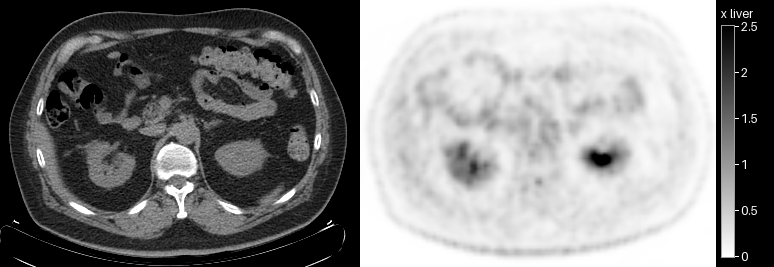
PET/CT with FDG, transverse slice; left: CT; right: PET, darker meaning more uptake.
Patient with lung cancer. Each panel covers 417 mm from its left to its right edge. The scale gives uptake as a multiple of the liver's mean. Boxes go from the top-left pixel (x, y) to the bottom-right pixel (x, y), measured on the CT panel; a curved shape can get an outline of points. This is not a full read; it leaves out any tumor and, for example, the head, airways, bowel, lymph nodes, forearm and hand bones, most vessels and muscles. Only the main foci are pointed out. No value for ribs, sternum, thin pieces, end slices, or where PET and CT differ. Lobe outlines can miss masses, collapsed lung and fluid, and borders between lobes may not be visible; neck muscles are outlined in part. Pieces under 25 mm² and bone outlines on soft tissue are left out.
Abdomen.
The left adrenal gland is at (203, 121) to (221, 130). Left kidney (215, 141) to (266, 176): mean uptake 1.8 times the liver's. Right kidney (87, 142) to (134, 187): mean uptake 1.3 times the liver's. Liver: outline (41, 123) (54, 138) (61, 178) (75, 199) (58, 193) (49, 175) (38, 137). Pancreas, (142, 101) to (168, 123), mean uptake 0.5 times the liver's. The spleen is at (260, 186) to (283, 204). Aorta (174, 121) to (198, 144): mean uptake 0.8 times the liver's. The inferior vena cava is at (140, 123) to (165, 135). The left deep back muscles are at (186, 194) to (238, 232), mean uptake 0.3 times the liver's. Right deep back muscles, (119, 199) to (175, 235), mean uptake 0.3 times the liver's. Vertebrae (parts of two levels): (158, 144) to (195, 163) and (159, 171) to (191, 179) and outline (190, 185) (192, 190) (185, 194) (182, 201) (182, 210) (185, 216) (178, 217) (180, 210) (178, 202) (173, 195) (167, 192) (167, 189) (175, 188) (180, 190). The right ribs are at (37, 99) to (42, 114) and (37, 150) to (44, 168) and (130, 201) to (146, 213) and (71, 203) to (93, 214). Left ribs at (311, 91) to (317, 105) and (314, 135) to (320, 149) and (276, 190) to (294, 203) and (219, 201) to (240, 213).
Increased uptake in or close to the left kidney lies at (230, 152) to (251, 166); peak above 2.5 times the liver's mean, the top of the scale. On PET there is increased uptake at (112, 165) to (115, 169), in or next to the right kidney (peak uptake 2.1 times the liver's mean).